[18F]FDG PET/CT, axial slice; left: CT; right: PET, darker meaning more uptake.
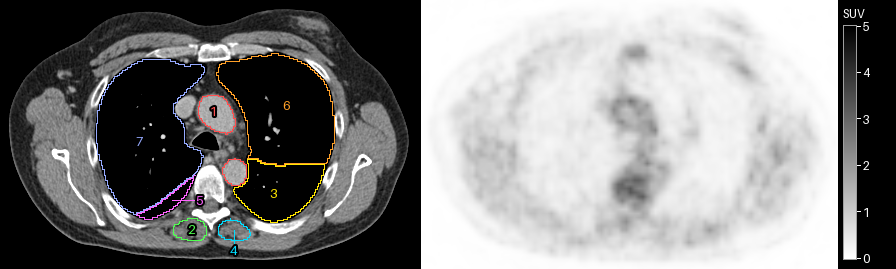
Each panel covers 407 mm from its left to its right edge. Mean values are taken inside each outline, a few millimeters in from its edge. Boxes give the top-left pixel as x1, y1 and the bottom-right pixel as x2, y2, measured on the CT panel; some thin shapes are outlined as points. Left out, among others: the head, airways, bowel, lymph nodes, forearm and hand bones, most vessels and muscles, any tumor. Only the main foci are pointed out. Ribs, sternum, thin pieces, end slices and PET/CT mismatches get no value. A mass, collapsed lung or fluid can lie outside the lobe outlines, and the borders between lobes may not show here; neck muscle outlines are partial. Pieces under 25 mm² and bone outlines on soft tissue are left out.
The slice passes through the chest.
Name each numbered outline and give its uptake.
1: aorta, SUVmean about 1.6
2: right deep back muscles, SUVmean about 1.2
3: left lower lobe, SUVmean about 0.4
4: left deep back muscles, SUVmean about 1.0
5: right lower lobe
6: left upper lobe, SUVmean about 0.3
7: right upper lobe, SUVmean about 0.4
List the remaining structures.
Left scapula: outline 362,154 370,159 370,163 355,173 349,193 331,214 324,216 325,211 334,207 345,196 351,183 354,165
Right scapula: outline 54,149 64,149 68,152 71,182 79,194 93,207 101,224 97,221 93,210 79,198 72,188 68,181 65,164 52,154
Sternum: x1=199 y1=44 x2=229 y2=60
Vertebra: x1=194 y1=167 x2=223 y2=203 and outline 224,207 229,210 229,214 216,220 212,224 212,228 198,215 191,214 193,210 200,210 204,213 218,212; SUVmean about 2.7
Right ribs: x1=147 y1=50 x2=157 y2=55 and x1=91 y1=78 x2=107 y2=108 and x1=88 y1=138 x2=96 y2=168 and outline 104,195 113,199 129,215 129,219 133,223 146,225 136,228 117,219 108,208
Left ribs: x1=307 y1=61 x2=329 y2=82 and x1=335 y1=112 x2=343 y2=137 and x1=322 y1=164 x2=337 y2=189 and x1=252 y1=220 x2=303 y2=232